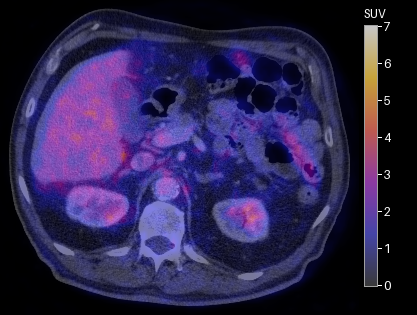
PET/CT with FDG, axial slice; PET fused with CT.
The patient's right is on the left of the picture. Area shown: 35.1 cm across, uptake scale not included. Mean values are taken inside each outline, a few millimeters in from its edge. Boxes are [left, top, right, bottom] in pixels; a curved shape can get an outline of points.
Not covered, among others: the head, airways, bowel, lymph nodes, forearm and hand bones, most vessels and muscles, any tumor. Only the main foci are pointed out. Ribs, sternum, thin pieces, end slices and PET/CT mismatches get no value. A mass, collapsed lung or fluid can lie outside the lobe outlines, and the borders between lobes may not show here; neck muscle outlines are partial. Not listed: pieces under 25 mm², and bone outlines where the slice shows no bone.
The slice passes through the abdomen.
Left adrenal gland: [194, 173, 221, 183]. The right adrenal gland is at [119, 169, 135, 175]. Gallbladder, [110, 78, 138, 131], SUVmean 2.0, below the liver. Left kidney, [213, 198, 267, 242], SUVmean 2.0, below the liver. Right kidney, [67, 187, 127, 226], SUVmean 2.2, similar to the liver. Liver [30, 50, 129, 183]: SUVmean 2.5. Pancreas, [154, 113, 200, 132] and [251, 178, 266, 189], SUVmean 1.1, below the liver. Stomach [154, 84, 184, 115]: SUVmean 0.5, well below the liver. Aorta [153, 176, 178, 198]: SUVmean 2.1, below the liver. Inferior vena cava [131, 152, 153, 171]: SUVmean 2.1, below the liver. The portal and splenic vein is at [151, 127, 192, 146] and [194, 138, 206, 151], SUVmean 1.9, below the liver. Left deep back muscles [161, 264, 233, 291]: SUVmean 0.7. The right deep back muscles are at [77, 258, 150, 283], SUVmean 0.5. The vertebra is at [139, 201, 184, 269], SUVmean 1.1. Right ribs at [47, 58, 56, 72] and [27, 99, 33, 117] and [19, 176, 29, 203] and [54, 244, 73, 255] and [108, 247, 129, 255]. Left ribs: [325, 129, 332, 146] and [313, 207, 327, 228] and [184, 246, 206, 262] and [238, 273, 261, 279].